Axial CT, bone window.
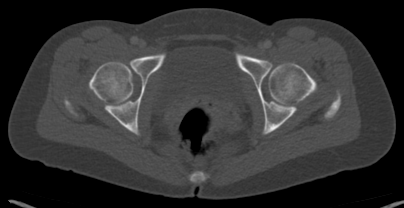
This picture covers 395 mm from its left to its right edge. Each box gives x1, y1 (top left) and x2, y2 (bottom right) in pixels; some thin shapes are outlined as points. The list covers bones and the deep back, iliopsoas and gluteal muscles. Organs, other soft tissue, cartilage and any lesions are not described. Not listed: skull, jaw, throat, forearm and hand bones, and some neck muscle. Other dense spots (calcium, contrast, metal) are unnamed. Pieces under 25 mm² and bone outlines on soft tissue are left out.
Pelvis.
Left acetabulum, superior pubic ramus and ischium: outline 234,52 271,63 270,70 262,79 262,93 268,100 294,106 293,113 271,132 263,133 265,112 257,88 251,77 238,67. The right hip bone around the acetabulum is at outline 163,52 164,61 148,77 137,109 137,135 121,125 105,106 127,102 135,95 140,76 129,64 131,60. The coccyx or lowest sacrum is at x1=191 y1=171 x2=205 y2=182. The left femur is at x1=269 y1=63 x2=318 y2=104 and x1=324 y1=90 x2=341 y2=119. The right femur is at x1=87 y1=61 x2=133 y2=103 and x1=64 y1=97 x2=77 y2=115. Left gluteus maximus at outline 348,112 354,112 358,119 358,130 351,138 314,148 241,179 228,182 218,179 218,171 226,160 250,153 271,140 339,119. The right gluteus maximus is at outline 48,111 54,111 77,125 107,131 170,160 176,165 181,179 166,182 97,148 49,138 41,132 41,120. Right gluteus medius: x1=51 y1=76 x2=68 y2=113. The right gluteus minimus is at x1=68 y1=91 x2=77 y2=104. Left iliopsoas: x1=274 y1=37 x2=305 y2=59. Right iliopsoas: x1=98 y1=34 x2=130 y2=55.